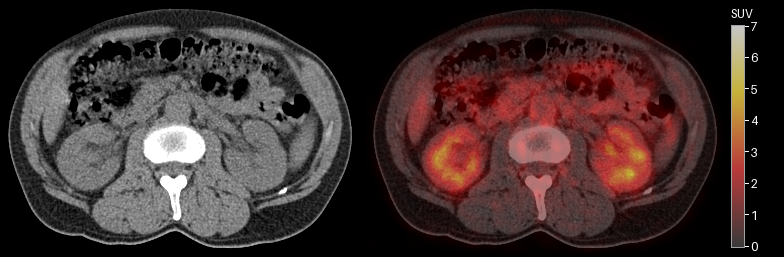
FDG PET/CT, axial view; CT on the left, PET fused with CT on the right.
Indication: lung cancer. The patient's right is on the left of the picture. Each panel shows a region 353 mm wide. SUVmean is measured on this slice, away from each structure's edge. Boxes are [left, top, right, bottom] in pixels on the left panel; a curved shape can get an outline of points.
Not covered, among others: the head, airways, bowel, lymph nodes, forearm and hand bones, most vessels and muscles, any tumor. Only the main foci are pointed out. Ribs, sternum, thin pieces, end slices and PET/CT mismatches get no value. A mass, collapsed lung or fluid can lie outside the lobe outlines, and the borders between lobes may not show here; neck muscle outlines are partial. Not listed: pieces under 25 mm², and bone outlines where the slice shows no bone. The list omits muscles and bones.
Abdominal level.
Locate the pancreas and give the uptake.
At [134, 80, 161, 101]; SUVmean about 1.8.
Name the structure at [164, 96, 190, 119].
Aorta, SUVmean about 1.8.
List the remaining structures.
Left kidney: [225, 120, 286, 190]; SUVmean about 2.9
Inferior vena cava: [137, 108, 153, 119]
Right kidney: [57, 123, 119, 188]; SUVmean about 2.9
Spleen: [291, 123, 313, 165]
Liver: [42, 71, 69, 142]; SUVmean about 1.6
On PET there is increased uptake at [260, 169, 269, 178] and [269, 152, 277, 159], in or next to the left kidney (highest among them: peak SUV 5.1 in this picture). Increased uptake in or close to the right kidney lies at [70, 153, 77, 163]; peak SUV 4.4 in this picture.